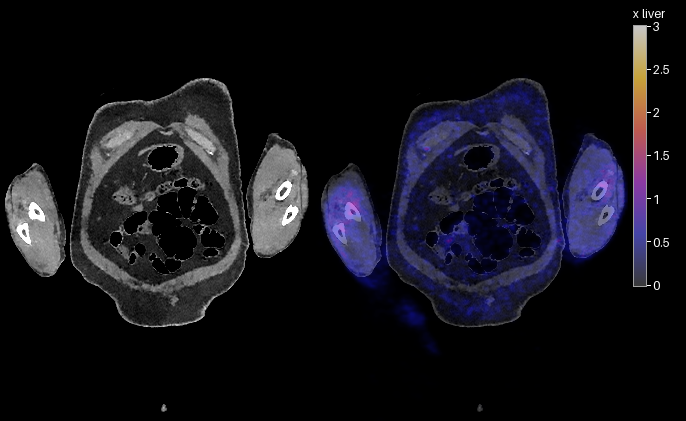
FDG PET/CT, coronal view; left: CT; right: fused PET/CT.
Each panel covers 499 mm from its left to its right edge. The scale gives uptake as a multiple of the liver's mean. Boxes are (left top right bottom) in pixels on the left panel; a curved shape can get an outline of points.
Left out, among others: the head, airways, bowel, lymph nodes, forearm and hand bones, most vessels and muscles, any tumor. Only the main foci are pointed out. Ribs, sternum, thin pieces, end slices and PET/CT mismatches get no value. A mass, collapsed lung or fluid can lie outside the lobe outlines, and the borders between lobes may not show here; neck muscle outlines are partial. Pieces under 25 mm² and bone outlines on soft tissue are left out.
The plane lies in the front part of the trunk.
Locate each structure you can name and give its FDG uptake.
Anatomy and uptake:
Liver: (138 145 156 154)
Stomach: (147 144 183 170); mean uptake 0.1 times the liver's